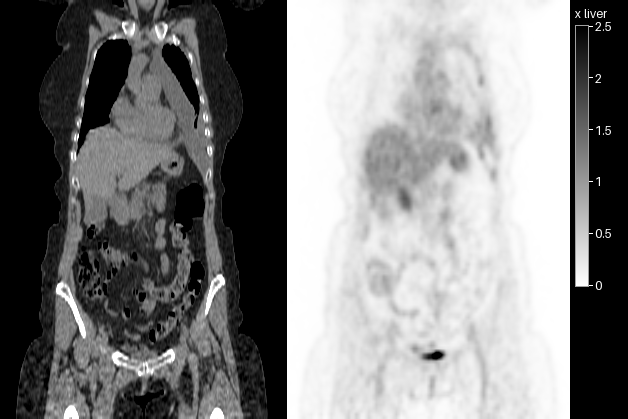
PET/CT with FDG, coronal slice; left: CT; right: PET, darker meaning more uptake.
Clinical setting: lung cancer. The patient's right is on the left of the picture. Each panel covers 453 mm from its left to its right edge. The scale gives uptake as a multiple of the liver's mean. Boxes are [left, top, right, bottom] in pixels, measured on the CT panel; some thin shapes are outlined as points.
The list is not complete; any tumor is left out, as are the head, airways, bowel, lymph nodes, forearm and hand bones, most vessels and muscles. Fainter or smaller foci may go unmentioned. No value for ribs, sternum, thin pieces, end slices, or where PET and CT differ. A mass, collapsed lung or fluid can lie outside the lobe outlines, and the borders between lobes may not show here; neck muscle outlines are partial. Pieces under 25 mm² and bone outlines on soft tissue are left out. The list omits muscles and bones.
The plane lies in the front part of the trunk.
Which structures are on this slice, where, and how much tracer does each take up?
Urinary bladder, [131, 350, 157, 359], peak above 2.5 times the liver's mean, the top of the scale. Gallbladder, [83, 197, 107, 224], mean uptake 0.7 times the liver's. Liver [78, 125, 172, 212] and [76, 225, 82, 240]: here 1.0 times the whole liver's mean. Right lower lobe at [78, 131, 85, 146]. Right middle lobe, [81, 88, 117, 133], mean uptake 0.2 times the liver's. Left upper lobe outline 166,44 169,44 170,47 171,44 174,44 187,59 191,80 196,88 198,97 198,112 196,112 193,103 190,102 189,97 186,96 182,84 176,77 176,72 172,71 168,63 165,62 162,50 and [195, 119, 196, 127]: mean uptake 0.3 times the liver's. The right upper lobe is at [88, 41, 130, 90], mean uptake 0.2 times the liver's. Pancreas, [129, 181, 165, 218], mean uptake 0.6 times the liver's. The stomach is at [160, 153, 183, 177] and [122, 213, 128, 221], mean uptake 1.0 times the liver's. The myocardium is at [141, 103, 175, 140]. Right atrium [110, 88, 129, 124]: mean uptake 0.7 times the liver's. Left ventricle [150, 113, 171, 137]: mean uptake 0.8 times the liver's. The right ventricle is at [120, 106, 150, 140], mean uptake 0.7 times the liver's. Aorta, [126, 53, 147, 102], mean uptake 0.8 times the liver's. Left external iliac or femoral artery: [184, 325, 188, 337]. The right external iliac or femoral artery is at [99, 325, 103, 334]. The left external iliac or femoral vein is at [180, 331, 188, 355]. Right external iliac or femoral vein at [102, 331, 107, 346]. Main pulmonary artery [143, 75, 160, 102]: mean uptake 0.7 times the liver's.
On PET there is increased uptake at [140, 350, 155, 359], in or next to the urinary bladder (peak above 2.5 times the liver's mean, the top of the scale).